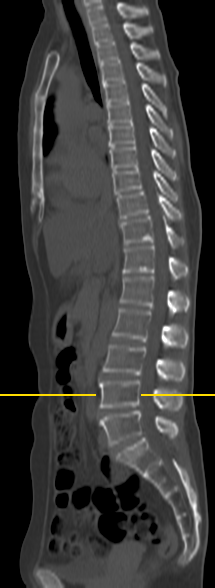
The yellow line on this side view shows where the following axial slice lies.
The slice is at L4.
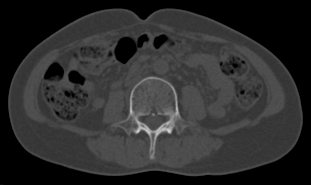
CT, axial slice, bone window.
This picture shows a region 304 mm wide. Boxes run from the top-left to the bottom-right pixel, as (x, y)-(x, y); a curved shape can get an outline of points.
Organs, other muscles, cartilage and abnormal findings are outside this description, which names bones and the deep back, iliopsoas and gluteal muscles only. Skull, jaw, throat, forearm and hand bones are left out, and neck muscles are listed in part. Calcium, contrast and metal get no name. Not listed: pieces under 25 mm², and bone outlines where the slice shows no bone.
| Structure | Location |
|---|---|
| L4 vertebra | outline (145, 77) (158, 77) (172, 85) (177, 94) (178, 115) (190, 123) (181, 132) (173, 129) (170, 133) (159, 133) (153, 143) (152, 159) (148, 155) (150, 139) (144, 130) (127, 133) (121, 127) (113, 126) (127, 118) (131, 90) |
| left deep back muscles | (160, 131)-(216, 165) |
| right deep back muscles | (92, 134)-(148, 165) |
| left psoas | (183, 86)-(203, 119) |
| right psoas | (104, 89)-(123, 120) |